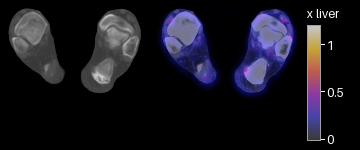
[18F]FDG PET/CT, axial slice (bone window); left: CT; right: fused PET/CT.
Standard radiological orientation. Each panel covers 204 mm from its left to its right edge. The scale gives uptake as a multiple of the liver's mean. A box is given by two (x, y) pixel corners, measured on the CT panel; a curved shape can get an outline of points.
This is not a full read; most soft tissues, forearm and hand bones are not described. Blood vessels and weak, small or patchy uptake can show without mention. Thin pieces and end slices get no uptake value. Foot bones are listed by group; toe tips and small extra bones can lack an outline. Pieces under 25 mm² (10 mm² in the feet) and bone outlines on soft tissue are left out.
Ankle or foot level.
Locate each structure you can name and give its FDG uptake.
Outlined structures:
Left fibula: (121, 35)-(138, 57); mean uptake 0.1 times the liver's
Right fibula: (12, 36)-(28, 52); mean uptake 0.1 times the liver's
Left tibia: (100, 14)-(133, 35); mean uptake 0.2 times the liver's
Right tibia: (15, 12)-(46, 44); mean uptake 0.1 times the liver's
Left tarsal bones: (105, 25)-(130, 48) and (91, 58)-(113, 84); mean uptake 0.1 times the liver's
Right tarsal bones: (45, 64)-(49, 71)